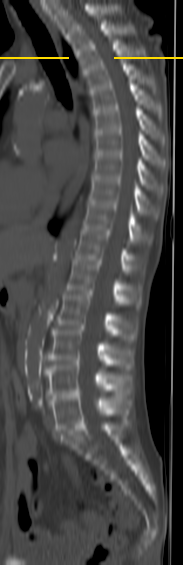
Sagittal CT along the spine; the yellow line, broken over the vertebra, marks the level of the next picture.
Level: T4.
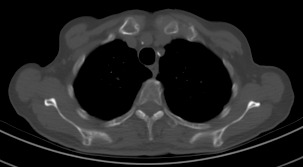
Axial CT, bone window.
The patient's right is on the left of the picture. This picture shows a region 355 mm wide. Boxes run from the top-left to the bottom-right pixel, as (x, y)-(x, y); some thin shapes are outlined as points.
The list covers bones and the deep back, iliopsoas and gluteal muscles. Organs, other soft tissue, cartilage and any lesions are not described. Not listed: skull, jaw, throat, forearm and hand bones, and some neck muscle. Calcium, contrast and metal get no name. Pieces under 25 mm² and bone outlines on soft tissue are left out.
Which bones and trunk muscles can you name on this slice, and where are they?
Structures:
- T4 vertebra: (138, 80)-(161, 104) and (136, 112)-(163, 139)
- Part of T5: (168, 120)-(176, 126) and (154, 111)-(162, 114)
- Left 1st rib: (188, 28)-(202, 42)
- Left 2nd rib: (223, 60)-(233, 74)
- Left 3rd rib: (232, 84)-(236, 96)
- Left 4th rib: (220, 108)-(229, 117)
- Left 5th rib: outline (162, 105) (175, 117) (189, 123) (201, 124) (205, 129) (189, 127) (183, 123) (177, 122) (164, 112)
- Right 1st rib: (104, 32)-(115, 43)
- Right 2nd rib: (73, 56)-(83, 74)
- Right 3rd rib: (69, 86)-(73, 97)
- Right 4th rib: (78, 109)-(88, 118)
- Right 5th rib: (105, 103)-(136, 127)
- Left clavicle: (163, 19)-(180, 33)
- Right clavicle: (118, 17)-(139, 34)
- Left scapula: outline (250, 100) (257, 101) (259, 105) (248, 109) (240, 119) (226, 128) (220, 145) (215, 145) (209, 135) (190, 140) (197, 131) (213, 130) (238, 118)
- Right scapula: outline (50, 97) (55, 99) (59, 110) (67, 118) (81, 126) (104, 130) (111, 140) (94, 137) (88, 145) (84, 144) (77, 129) (52, 105) (44, 103)
- Left deep back muscles: (154, 121)-(175, 138)
- Right deep back muscles: (124, 119)-(145, 138)